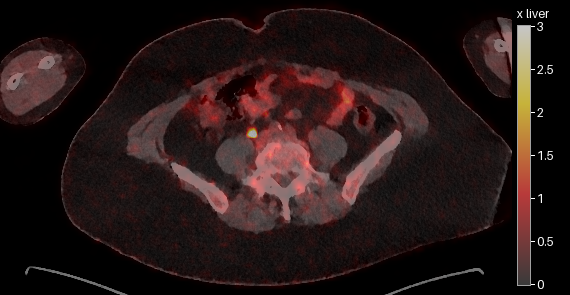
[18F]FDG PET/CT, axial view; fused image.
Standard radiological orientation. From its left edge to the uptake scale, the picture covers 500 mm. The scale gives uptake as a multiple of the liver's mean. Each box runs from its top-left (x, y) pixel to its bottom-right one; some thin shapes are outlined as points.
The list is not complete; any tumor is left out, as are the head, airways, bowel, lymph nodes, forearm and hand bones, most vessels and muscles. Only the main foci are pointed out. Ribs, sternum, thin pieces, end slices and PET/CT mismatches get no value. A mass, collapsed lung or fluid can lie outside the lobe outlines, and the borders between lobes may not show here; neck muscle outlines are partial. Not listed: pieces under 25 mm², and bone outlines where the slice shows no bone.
Level of the iliac crests.
Left common iliac artery: (286, 124) to (294, 134). Right common iliac artery at (269, 121) to (280, 133). Left common iliac vein at (272, 131) to (291, 136). Right common iliac vein: (255, 131) to (270, 143). The left deep back muscles are at (292, 189) to (340, 222), mean uptake 0.2 times the liver's. The right deep back muscles are at (229, 195) to (280, 230), mean uptake 0.2 times the liver's. Left gluteus medius at (366, 166) to (385, 187). Right gluteus medius: (180, 181) to (203, 200). Left psoas (309, 128) to (344, 165): mean uptake 0.2 times the liver's. The right psoas is at (218, 137) to (253, 174), mean uptake 0.1 times the liver's. The left ilium is at outline (396, 128) (403, 130) (401, 141) (364, 176) (354, 204) (350, 207) (345, 204) (341, 194) (348, 174) (374, 153), mean uptake 0.5 times the liver's. Right ilium, outline (166, 157) (215, 186) (228, 202) (226, 212) (223, 215) (216, 213) (197, 187) (170, 169), mean uptake 0.4 times the liver's. The vertebra is at (247, 142) to (326, 219), mean uptake 0.6 times the liver's.
Further areas of uptake in the abdomen or pelvis: (248, 129) to (256, 137); peak above 3 times the liver's mean, the top of the scale.